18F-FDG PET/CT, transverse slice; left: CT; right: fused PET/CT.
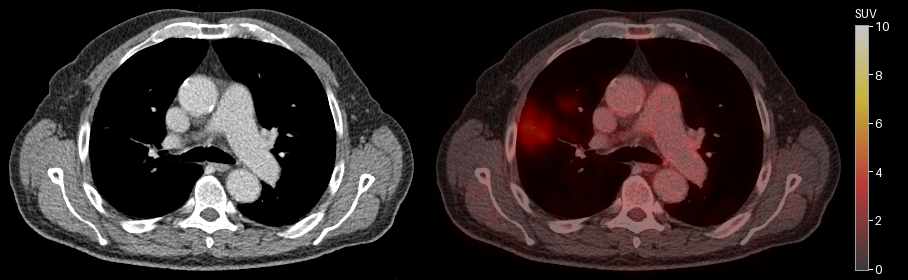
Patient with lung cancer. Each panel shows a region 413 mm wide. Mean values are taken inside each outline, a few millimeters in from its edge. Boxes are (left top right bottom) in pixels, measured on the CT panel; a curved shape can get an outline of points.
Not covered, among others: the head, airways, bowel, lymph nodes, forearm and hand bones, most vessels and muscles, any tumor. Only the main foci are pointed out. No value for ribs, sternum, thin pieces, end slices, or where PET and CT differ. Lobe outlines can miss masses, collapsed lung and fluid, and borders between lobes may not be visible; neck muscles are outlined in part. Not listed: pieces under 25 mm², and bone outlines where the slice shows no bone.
Thoracic level.
Left lower lobe (239 183 309 225): SUVmean about 0.6. Right lower lobe: outline 196,165 200,166 201,173 183,204 163,215 150,216 168,192 188,178. The left upper lobe is at (213 39 335 208), SUVmean about 0.4. Right upper lobe, outline 168,39 204,40 207,47 203,58 176,88 164,112 164,136 156,148 150,129 164,106 157,93 144,88 133,90 126,101 130,116 125,116 123,108 99,100 111,75 120,66 137,52 and (91 144 195 218), SUVmean about 0.5. The aorta is at (179 75 216 114) and (227 169 260 202), SUVmean about 1.7. Pulmonary artery, (207 83 275 178), SUVmean about 1.7. The left deep back muscles are at (214 231 253 251), SUVmean about 0.7. The right deep back muscles are at (161 228 204 250), SUVmean about 0.7. Left scapula: outline 363,174 371,175 372,183 359,195 350,214 315,243 324,229 335,225 351,208. The right scapula is at outline 51,168 59,168 62,171 64,193 69,204 83,220 93,225 105,241 104,243 100,242 97,233 89,224 77,217 70,210 64,199 60,186 52,181 48,174 48,170. The sternum is at (196 24 229 38). Vertebrae (parts of two levels), (174 177 243 231) and (207 237 212 245), SUVmean about 1.7. The right ribs are at (120 40 149 64) and (79 123 89 161) and (85 183 104 211) and (181 199 192 212) and (124 217 161 231). Left ribs: (328 94 341 134) and (330 163 343 193) and (229 203 236 215) and outline 319,212 320,219 301,235 293,238 279,235 296,223.
There is a focus of increased uptake in the right lung field (peak SUV 4.3 in this picture), at (92 112 122 144).